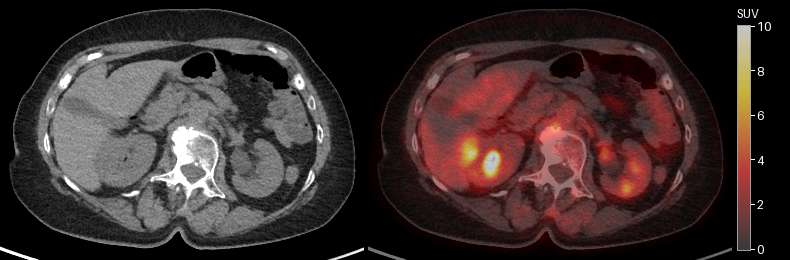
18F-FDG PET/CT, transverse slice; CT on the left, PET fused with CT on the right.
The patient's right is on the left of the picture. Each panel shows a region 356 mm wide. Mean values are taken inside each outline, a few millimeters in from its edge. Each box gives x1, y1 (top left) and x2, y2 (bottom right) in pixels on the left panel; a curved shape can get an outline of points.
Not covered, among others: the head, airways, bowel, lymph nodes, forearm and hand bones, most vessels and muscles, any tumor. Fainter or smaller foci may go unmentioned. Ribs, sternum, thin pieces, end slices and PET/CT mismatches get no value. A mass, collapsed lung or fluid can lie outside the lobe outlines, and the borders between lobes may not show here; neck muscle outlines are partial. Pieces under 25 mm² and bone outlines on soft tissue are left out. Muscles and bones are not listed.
Abdominal level.
Outlined structures:
Gallbladder: outline 70,97 85,100 104,117 113,121 89,113 72,113 63,104 64,100; SUVmean about 1.6
Left kidney: x1=232 y1=139 x2=282 y2=196; SUVmean about 3.0
Right kidney: x1=97 y1=134 x2=156 y2=185; SUVmean about 4.8
Liver: x1=50 y1=60 x2=179 y2=191; SUVmean about 2.1
Pancreas: x1=147 y1=83 x2=189 y2=114 and outline 197,85 213,86 228,95 237,108 234,115 236,118 229,118 230,112 221,111 210,95; SUVmean about 1.4
Stomach: x1=170 y1=51 x2=225 y2=85; SUVmean about 0.4
Aorta: x1=187 y1=102 x2=208 y2=122; SUVmean about 2.5
Inferior vena cava: x1=150 y1=112 x2=173 y2=128
Increased uptake in or close to the left kidney lies at x1=234 y1=148 x2=239 y2=158, x1=253 y1=181 x2=265 y2=195 and x1=263 y1=163 x2=272 y2=173; highest among them: peak SUV 6.1 in this picture. On PET there is increased uptake at x1=90 y1=137 x2=111 y2=168, x1=103 y1=171 x2=108 y2=176 and x1=112 y1=149 x2=133 y2=179, in or next to the right kidney (highest among them: peak over SUV 10, where the scale ends).
There is a focus of increased uptake in the abdomen, near the midline, next to the spine and the aorta (peak SUV 5.2 in this picture), at x1=182 y1=121 x2=191 y2=132. At the edge of a vertebra, degenerative change or muscle can take up FDG; infection, inflammation or a tumor can look the same.